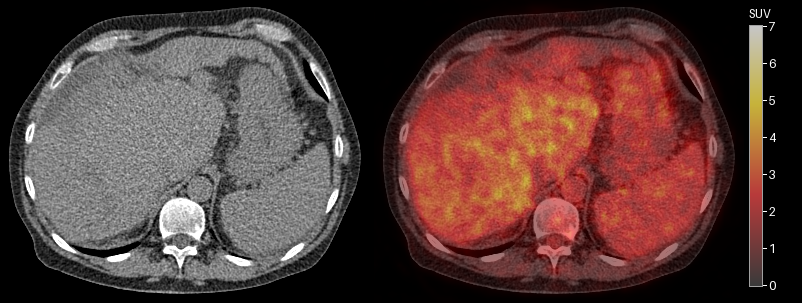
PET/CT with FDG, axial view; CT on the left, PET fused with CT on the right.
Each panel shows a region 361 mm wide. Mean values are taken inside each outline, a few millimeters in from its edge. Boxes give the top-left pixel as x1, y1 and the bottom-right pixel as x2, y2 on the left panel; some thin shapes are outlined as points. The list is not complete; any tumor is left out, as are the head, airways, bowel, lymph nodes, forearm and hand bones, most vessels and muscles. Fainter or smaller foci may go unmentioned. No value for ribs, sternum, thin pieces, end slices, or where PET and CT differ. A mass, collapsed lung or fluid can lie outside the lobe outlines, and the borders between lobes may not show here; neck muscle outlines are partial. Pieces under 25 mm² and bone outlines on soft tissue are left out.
Lower chest and upper abdomen.
| Structure | Location | Uptake |
|---|---|---|
| liver | x1=32 y1=36 x2=273 y2=243 | SUVmean 2.6 |
| right lower lobe | x1=80 y1=244 x2=136 y2=255 | - |
| left upper lobe | x1=305 y1=64 x2=322 y2=92 | - |
| spleen | x1=220 y1=142 x2=330 y2=254 | SUVmean 2.4 |
| stomach | x1=228 y1=64 x2=301 y2=181 | SUVmean 2.3 |
| aorta | x1=186 y1=176 x2=211 y2=201 | SUVmean 2.2 |
| inferior vena cava | x1=160 y1=176 x2=168 y2=186 | - |
| left deep back muscles | x1=185 y1=256 x2=247 y2=280 | SUVmean 1.0 |
| right deep back muscles | x1=114 y1=255 x2=175 y2=275 | SUVmean 0.9 |
| vertebra | x1=160 y1=199 x2=204 y2=237 and x1=163 y1=245 x2=196 y2=267 | SUVmean 2.0 |
| right ribs | x1=51 y1=65 x2=70 y2=87 and x1=26 y1=122 x2=33 y2=141 and x1=25 y1=176 x2=33 y2=198 and x1=52 y1=233 x2=74 y2=252 and x1=106 y1=253 x2=128 y2=260 | - |
| left ribs | x1=312 y1=66 x2=328 y2=97 and x1=336 y1=134 x2=342 y2=155 and x1=326 y1=188 x2=338 y2=212 and x1=283 y1=244 x2=304 y2=258 and x1=226 y1=256 x2=251 y2=265 | - |